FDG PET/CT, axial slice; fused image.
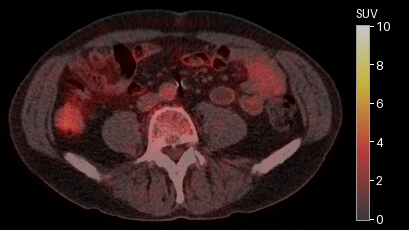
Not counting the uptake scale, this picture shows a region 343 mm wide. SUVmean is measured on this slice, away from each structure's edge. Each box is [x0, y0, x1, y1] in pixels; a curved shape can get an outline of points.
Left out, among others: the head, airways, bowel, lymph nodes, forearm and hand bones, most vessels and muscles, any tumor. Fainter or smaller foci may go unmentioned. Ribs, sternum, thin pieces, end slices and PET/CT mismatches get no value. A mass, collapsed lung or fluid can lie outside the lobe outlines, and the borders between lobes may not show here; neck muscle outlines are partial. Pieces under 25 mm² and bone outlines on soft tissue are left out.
Lower abdomen, at the iliac crests.
On this slice:
Aorta: [160, 82, 176, 99]; SUVmean 2.3
Inferior vena cava: [137, 92, 159, 110]; SUVmean 1.5
Left deep back muscles: [186, 166, 250, 210]; SUVmean 0.8
Right deep back muscles: [114, 169, 173, 212]; SUVmean 0.8
Left psoas: [200, 105, 243, 145]; SUVmean 0.8
Right psoas: [104, 112, 142, 151]; SUVmean 0.8
Left ilium: outline 298,137 300,144 290,156 267,172 252,173 254,165; SUVmean 1.1
Right ilium: outline 64,152 71,152 93,165 102,174 100,176 102,179 98,181 85,172 81,172 64,158
Vertebrae (parts of two levels): [137, 108, 196, 202] and [195, 151, 205, 164]; SUVmean 2.1